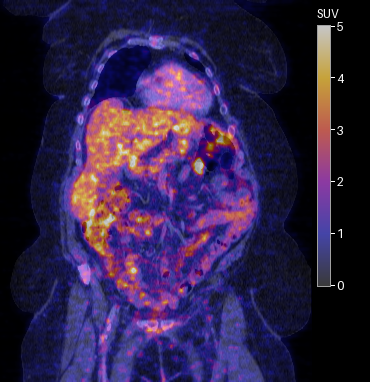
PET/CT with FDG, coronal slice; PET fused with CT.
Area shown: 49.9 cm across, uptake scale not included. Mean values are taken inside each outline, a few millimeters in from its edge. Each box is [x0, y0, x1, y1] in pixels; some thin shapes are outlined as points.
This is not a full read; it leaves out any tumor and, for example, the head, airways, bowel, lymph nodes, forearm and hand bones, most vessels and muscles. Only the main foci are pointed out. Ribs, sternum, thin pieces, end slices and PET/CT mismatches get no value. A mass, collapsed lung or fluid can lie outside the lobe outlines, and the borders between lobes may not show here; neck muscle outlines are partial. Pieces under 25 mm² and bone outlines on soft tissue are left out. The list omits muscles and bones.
The plane lies in the front part of the trunk.
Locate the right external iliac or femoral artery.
At [106, 305, 115, 330].
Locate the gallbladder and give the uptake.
At [96, 169, 121, 199]; mean SUV 2.2, below the liver.
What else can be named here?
Pancreas: [147, 148, 184, 179]; mean SUV 2.6, below the liver
Heart muscle: [190, 84, 210, 102]
Right atrium: [135, 77, 156, 102]; mean SUV 1.6, below the liver
Upper lobe of the left lung: outline 185,54 187,54 193,60 199,62 203,67 203,70 200,70 194,65 191,65 190,62 186,59
Stomach with its contents: [171, 118, 203, 153]; mean SUV 3.2; within 1 cm of its outline or inside it: peak above the display maximum of SUV 5
Middle lobe of the right lung: [90, 69, 140, 106]; mean SUV 0.6, well below the liver
Right femoral vein: [110, 313, 118, 332]
Right ventricle: [149, 62, 208, 111]; mean SUV 2.1, below the liver
Portal or splenic vein: [130, 133, 135, 138]
Upper lobe of the right lung: [104, 47, 148, 70]; mean SUV 0.5, well below the liver
Liver: outline 110,97 115,97 121,101 124,114 131,114 136,110 161,109 184,112 189,114 190,117 179,119 171,124 164,138 148,151 133,156 125,168 116,168 108,171 95,185 95,209 86,220 80,222 73,214 71,195 77,178 80,177 86,164 86,127 98,103; mean SUV 3.3
There is increased uptake outside the named organs at [194, 159, 202, 173], [103, 213, 114, 226] and [101, 232, 103, 235] (brightest of these: peak above the display maximum of SUV 5). Uptake is also increased at [130, 155, 135, 166] and [87, 219, 91, 229] (brightest of these: peak above the display maximum of SUV 5).